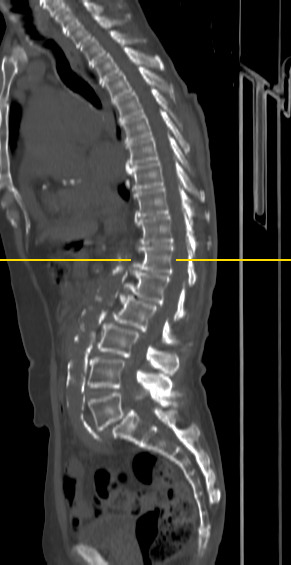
The yellow line on this side view shows where the following axial slice lies.
The line runs through the body of T12.
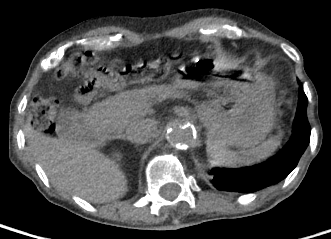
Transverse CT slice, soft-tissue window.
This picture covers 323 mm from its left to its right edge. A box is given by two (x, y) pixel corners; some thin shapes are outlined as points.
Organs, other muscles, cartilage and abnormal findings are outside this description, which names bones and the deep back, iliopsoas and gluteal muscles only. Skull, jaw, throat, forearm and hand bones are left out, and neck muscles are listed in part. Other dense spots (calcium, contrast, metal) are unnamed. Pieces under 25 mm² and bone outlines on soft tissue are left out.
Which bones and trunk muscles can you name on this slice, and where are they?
T12 vertebra: (146, 156)-(194, 214). Left 7th rib: (282, 45)-(298, 60). The left 8th rib is at (304, 84)-(310, 100). Left 9th rib at (310, 129)-(316, 150). Left 10th rib: (284, 169)-(297, 186). Left 11th rib: (238, 195)-(254, 203). The left 12th rib is at (191, 179)-(197, 188). Right 7th rib: (42, 60)-(48, 67). Right 8th rib: (19, 97)-(25, 111). The right 9th rib is at (17, 132)-(23, 146). The right 10th rib is at (36, 166)-(47, 186). The right 11th rib is at (74, 198)-(93, 210). The right 12th rib is at (135, 193)-(150, 206). The left deep back muscles are at (180, 196)-(233, 218). Right deep back muscles: (112, 209)-(168, 221).